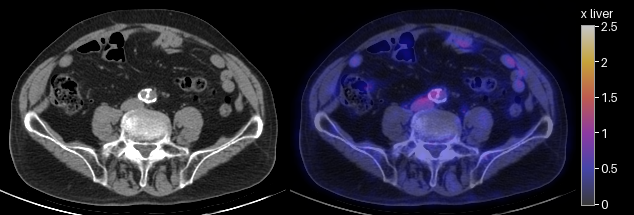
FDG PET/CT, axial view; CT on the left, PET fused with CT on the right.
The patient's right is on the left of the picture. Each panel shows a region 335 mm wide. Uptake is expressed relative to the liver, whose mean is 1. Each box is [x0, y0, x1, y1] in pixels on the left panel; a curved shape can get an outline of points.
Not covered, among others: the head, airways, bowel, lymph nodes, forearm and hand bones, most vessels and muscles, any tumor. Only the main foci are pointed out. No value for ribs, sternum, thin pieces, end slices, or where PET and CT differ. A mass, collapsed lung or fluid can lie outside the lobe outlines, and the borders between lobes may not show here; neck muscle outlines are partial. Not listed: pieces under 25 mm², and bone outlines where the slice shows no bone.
Level of the iliac crests.
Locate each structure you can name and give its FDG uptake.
Left common iliac artery: [147, 92, 156, 103]. Right common iliac artery at [138, 90, 147, 100]. Left deep back muscles, [150, 167, 177, 194], mean uptake 0.3 times the liver's. Right deep back muscles [107, 161, 138, 194]: mean uptake 0.3 times the liver's. Left gluteus medius, outline 245,139 251,141 237,155 204,174 197,173 206,160, mean uptake 0.2 times the liver's. Right gluteus medius outline 35,137 49,141 77,156 85,164 88,173 83,174 60,159: mean uptake 0.2 times the liver's. Left psoas [175, 108, 200, 142]: mean uptake 0.4 times the liver's. Right psoas [93, 106, 118, 139]: mean uptake 0.2 times the liver's. Left ilium, outline 253,120 261,121 262,128 257,137 241,139 205,158 197,167 191,182 179,186 180,173 193,153 223,145 240,134, mean uptake 0.3 times the liver's. The right ilium is at outline 27,113 34,114 64,144 92,150 105,169 105,184 94,180 90,168 80,156 30,131 24,122, mean uptake 0.3 times the liver's. Vertebra: outline 131,113 152,114 167,126 169,140 187,150 186,154 164,155 155,160 146,172 143,186 140,184 140,166 136,161 123,149 113,153 106,152 104,148 106,144 120,137 123,121.